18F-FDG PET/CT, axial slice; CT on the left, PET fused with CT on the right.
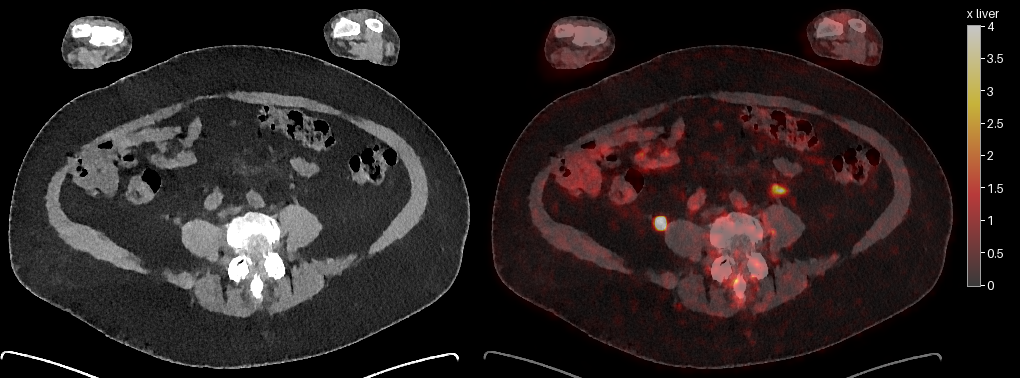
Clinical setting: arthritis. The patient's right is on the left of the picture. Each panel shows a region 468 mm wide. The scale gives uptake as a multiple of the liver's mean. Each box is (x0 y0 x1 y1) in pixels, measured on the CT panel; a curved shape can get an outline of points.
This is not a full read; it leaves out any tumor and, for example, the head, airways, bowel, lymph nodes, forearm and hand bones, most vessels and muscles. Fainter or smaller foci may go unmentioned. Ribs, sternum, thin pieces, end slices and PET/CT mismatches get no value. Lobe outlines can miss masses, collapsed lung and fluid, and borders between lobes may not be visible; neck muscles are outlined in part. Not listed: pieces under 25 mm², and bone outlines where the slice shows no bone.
Abdominal level.
[{"structure": "left common iliac artery", "location": "(247 190 263 206)"}, {"structure": "right common iliac artery", "location": "(206 192 223 209)"}, {"structure": "left deep back muscles", "location": "(266 265 322 309)", "uptake": "mean uptake 0.3 times the liver's"}, {"structure": "right deep back muscles", "location": "(195 276 252 314)", "uptake": "mean uptake 0.3 times the liver's"}, {"structure": "left psoas", "location": "(278 207 319 248)", "uptake": "mean uptake 0.4 times the liver's"}, {"structure": "right psoas", "location": "(184 221 223 257)", "uptake": "mean uptake 0.3 times the liver's"}, {"structure": "vertebrae (parts of two levels)", "location": "(227 214 278 245) and (268 254 284 277) and (228 257 250 279) and (267 260 276 277) and (234 263 247 280) and (251 278 261 293)"}]
There is increased uptake outside the named organs at (171 216 183 230) (peak over 4 x liver, where the scale ends). Uptake is also increased at (289 185 302 193) (peak over 4 x liver, where the scale ends).